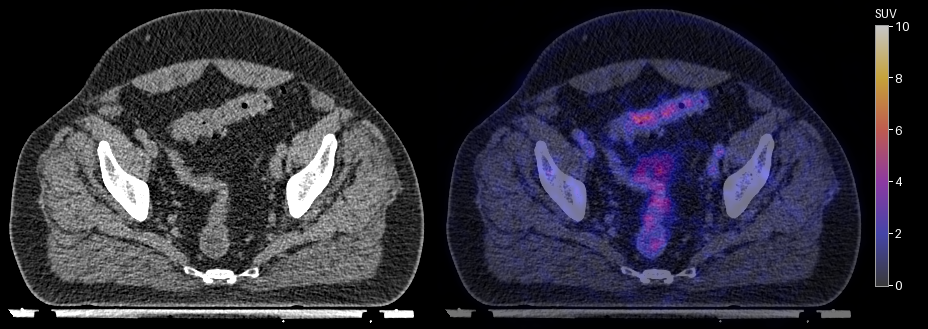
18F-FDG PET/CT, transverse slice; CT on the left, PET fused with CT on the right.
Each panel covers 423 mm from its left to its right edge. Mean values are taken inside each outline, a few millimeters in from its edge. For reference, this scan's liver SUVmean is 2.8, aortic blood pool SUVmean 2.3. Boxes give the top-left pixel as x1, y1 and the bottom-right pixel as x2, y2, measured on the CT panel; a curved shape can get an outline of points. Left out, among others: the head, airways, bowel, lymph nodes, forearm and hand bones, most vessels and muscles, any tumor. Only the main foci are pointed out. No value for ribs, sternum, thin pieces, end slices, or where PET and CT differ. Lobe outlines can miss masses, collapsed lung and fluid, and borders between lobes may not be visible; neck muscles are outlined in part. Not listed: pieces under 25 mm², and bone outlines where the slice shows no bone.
Pelvic level.
| Structure | Location | Uptake |
|---|---|---|
| left external iliac artery | x1=277 y1=143 x2=286 y2=156 | - |
| right external iliac artery | x1=135 y1=129 x2=146 y2=140 | - |
| left external iliac vein | x1=269 y1=153 x2=282 y2=177 | - |
| right external iliac vein | x1=144 y1=140 x2=157 y2=157 | - |
| left gluteus maximus | x1=260 y1=226 x2=380 y2=288 | SUVmean 0.5 |
| right gluteus maximus | x1=47 y1=224 x2=186 y2=289 | SUVmean 0.6 |
| left gluteus medius | x1=309 y1=135 x2=393 y2=237 | SUVmean 0.8 |
| right gluteus medius | x1=41 y1=149 x2=129 y2=236 | SUVmean 0.7 |
| left gluteus minimus | outline 346,133 356,133 359,137 353,171 336,196 320,205 340,166 341,141 | SUVmean 0.9 |
| right gluteus minimus | outline 80,138 91,146 100,182 122,211 98,199 89,188 75,152 75,143 | SUVmean 0.8 |
| left iliopsoas | x1=287 y1=112 x2=340 y2=163 | SUVmean 0.8 |
| right iliopsoas | x1=90 y1=121 x2=150 y2=177 | SUVmean 0.7 |
| left hip bone | x1=286 y1=133 x2=336 y2=217 | SUVmean 1.1 |
| right hip bone | x1=98 y1=141 x2=148 y2=220 | SUVmean 1.3 |
| sacrum | x1=184 y1=267 x2=257 y2=283 | - |
There is increased uptake outside the named organs at x1=196 y1=114 x2=214 y2=123 (peak SUV 5.3 in this picture).